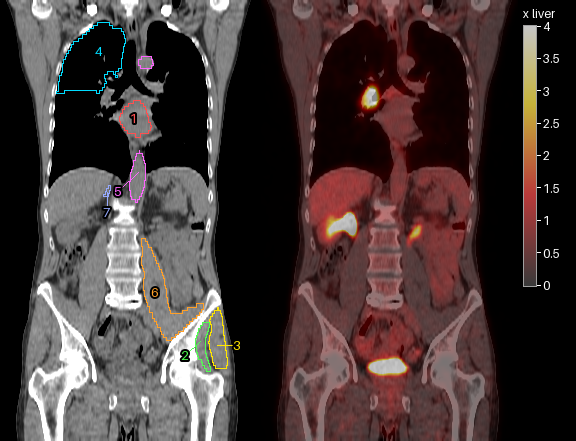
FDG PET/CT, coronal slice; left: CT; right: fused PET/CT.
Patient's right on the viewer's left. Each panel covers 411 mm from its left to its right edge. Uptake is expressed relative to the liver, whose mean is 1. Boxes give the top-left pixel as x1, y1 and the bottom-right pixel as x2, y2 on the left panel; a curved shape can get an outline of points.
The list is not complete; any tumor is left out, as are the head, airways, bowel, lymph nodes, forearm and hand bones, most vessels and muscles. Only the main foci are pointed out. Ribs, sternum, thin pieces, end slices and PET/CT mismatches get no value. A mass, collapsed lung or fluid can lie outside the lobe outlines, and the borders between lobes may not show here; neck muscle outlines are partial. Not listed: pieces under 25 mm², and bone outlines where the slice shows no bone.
The plane lies in the middle of the trunk.
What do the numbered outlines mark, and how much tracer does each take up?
1: left atrium, about 0.7 x liver
2: left gluteus minimus, about 0.3 x liver
3: left gluteus medius, about 0.3 x liver
4: upper lobe of the right lung, about 0.2 x liver
5: aorta, about 0.7 x liver
6: left iliopsoas muscle, about 0.3 x liver
7: right adrenal
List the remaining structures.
Bladder: x1=107 y1=363 x2=145 y2=371; peak above the display maximum of 4 x liver
Right kidney: x1=56 y1=210 x2=85 y2=243; about 2.4 x liver
Liver: x1=48 y1=172 x2=111 y2=224; here 1.0 times the whole liver's mean
Lower lobe of the left lung: x1=146 y1=109 x2=208 y2=184; about 0.2 x liver
Lower lobe of the right lung: x1=49 y1=91 x2=131 y2=187; about 0.1 x liver
Upper lobe of the left lung: x1=146 y1=22 x2=207 y2=115; about 0.2 x liver
Pancreas: x1=166 y1=194 x2=186 y2=212
Spleen: x1=173 y1=169 x2=207 y2=215; about 0.7 x liver
Stomach with its contents: x1=152 y1=172 x2=169 y2=187; about 0.8 x liver
Left iliac vein: outline 141,303 145,303 148,312 151,313 153,321 158,328 158,337 155,337 148,319 145,318 144,315 141,315 140,312 137,312
Right iliac vein: x1=102 y1=307 x2=107 y2=315
Pulmonary artery: x1=146 y1=81 x2=159 y2=90
Right gluteus medius: x1=26 y1=297 x2=49 y2=371; about 0.3 x liver
Right gluteus minimus: x1=40 y1=316 x2=61 y2=368; about 0.4 x liver
Right iliopsoas muscle: x1=53 y1=228 x2=106 y2=337; about 0.4 x liver
Left iliac bone and acetabulum: outline 212,288 218,294 219,306 215,306 205,316 198,328 194,341 194,352 197,359 194,362 179,362 178,365 167,368 165,381 162,384 163,360 171,341 180,332 184,332 187,325 203,312 209,291; about 0.3 x liver
Left ischiopubic ramus: x1=141 y1=397 x2=148 y2=412
Right iliac bone and acetabulum: outline 45,281 49,285 56,309 59,310 67,322 71,322 75,331 85,341 85,346 93,360 95,381 93,381 92,372 85,368 84,365 78,365 77,362 64,362 63,359 60,359 62,332 58,319 42,294 37,293 38,288 40,285 44,285; about 0.5 x liver
Right ischiopubic ramus: x1=109 y1=394 x2=116 y2=409
Sacrum: x1=109 y1=300 x2=137 y2=309
Left clavicle: x1=162 y1=6 x2=170 y2=15
Right clavicle: x1=88 y1=3 x2=96 y2=15
Left femur: x1=169 y1=360 x2=222 y2=440; about 0.2 x liver
Right femur: x1=29 y1=357 x2=88 y2=440; about 0.3 x liver
Left humerus: x1=211 y1=0 x2=227 y2=12
Right humerus: x1=32 y1=0 x2=50 y2=18; about 0.2 x liver
Vertebrae (parts of six levels): x1=122 y1=0 x2=137 y2=2 and x1=125 y1=6 x2=132 y2=15 and x1=114 y1=206 x2=133 y2=224 and x1=108 y1=228 x2=137 y2=249 and x1=106 y1=253 x2=140 y2=271 and x1=107 y1=278 x2=140 y2=299; about 0.6 x liver
Right ribs: x1=80 y1=25 x2=91 y2=33 and x1=64 y1=44 x2=69 y2=52 and x1=56 y1=63 x2=61 y2=74 and x1=52 y1=84 x2=56 y2=96 and x1=49 y1=103 x2=54 y2=112 and x1=50 y1=119 x2=54 y2=130 and x1=49 y1=141 x2=52 y2=152 and x1=48 y1=163 x2=50 y2=174 and x1=44 y1=185 x2=47 y2=196 and x1=45 y1=210 x2=47 y2=221 and x1=49 y1=238 x2=52 y2=243
Left ribs: x1=168 y1=22 x2=178 y2=30 and x1=192 y1=38 x2=198 y2=46 and x1=202 y1=56 x2=207 y2=65 and x1=206 y1=78 x2=210 y2=87 and x1=208 y1=97 x2=211 y2=108 and x1=206 y1=119 x2=211 y2=130 and x1=207 y1=138 x2=211 y2=152 and x1=208 y1=166 x2=211 y2=177 and x1=209 y1=191 x2=211 y2=202 and x1=206 y1=219 x2=209 y2=230
On PET there is increased uptake at x1=65 y1=213 x2=96 y2=237, in or next to the right kidney (peak above the display maximum of 4 x liver).
There is a focus of increased uptake in the right lung field, in or next to the upper lobe of the right lung (peak above the display maximum of 4 x liver), at x1=99 y1=84 x2=119 y2=108.
There is also increased uptake at x1=149 y1=225 x2=159 y2=237 (up to 3.5 x liver).